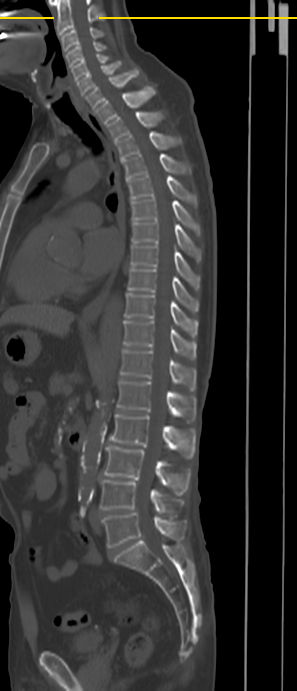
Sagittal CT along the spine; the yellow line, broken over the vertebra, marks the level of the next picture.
The line crosses the C2 vertebral body.
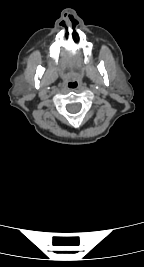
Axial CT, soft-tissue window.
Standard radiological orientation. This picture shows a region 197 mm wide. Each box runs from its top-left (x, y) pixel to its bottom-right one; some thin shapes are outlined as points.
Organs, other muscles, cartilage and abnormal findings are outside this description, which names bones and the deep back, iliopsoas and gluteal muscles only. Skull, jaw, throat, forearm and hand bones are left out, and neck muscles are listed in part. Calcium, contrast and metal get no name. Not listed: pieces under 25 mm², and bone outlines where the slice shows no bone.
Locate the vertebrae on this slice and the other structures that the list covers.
The C2 vertebra is at (53, 92) to (93, 126).